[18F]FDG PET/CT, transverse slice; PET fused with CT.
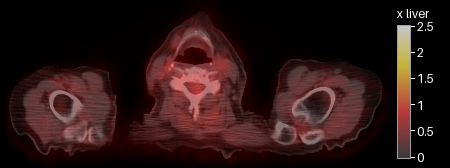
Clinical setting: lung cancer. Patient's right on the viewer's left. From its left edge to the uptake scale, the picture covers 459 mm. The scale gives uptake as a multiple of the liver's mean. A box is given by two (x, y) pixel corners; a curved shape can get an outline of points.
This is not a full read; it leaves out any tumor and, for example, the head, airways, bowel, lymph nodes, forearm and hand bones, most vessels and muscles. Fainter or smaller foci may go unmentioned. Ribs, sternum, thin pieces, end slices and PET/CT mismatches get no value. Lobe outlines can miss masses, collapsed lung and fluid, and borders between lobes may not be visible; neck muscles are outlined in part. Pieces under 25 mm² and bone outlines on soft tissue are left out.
Level of the middle cervical spine.
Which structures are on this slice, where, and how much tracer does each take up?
Anatomy and uptake:
Left clavicle: (276, 123)-(294, 141)
Right clavicle: (88, 129)-(100, 140)
Left humerus: (292, 87)-(334, 125); about 0.2 x liver
Right humerus: (49, 90)-(81, 123); about 0.3 x liver
Left scapula: (301, 123)-(322, 143); about 0.3 x liver
Right scapula: (65, 121)-(86, 140)
Cervical vertebrae (parts of two levels): outline (177, 68) (198, 68) (214, 72) (207, 78) (209, 82) (217, 80) (218, 89) (214, 92) (208, 91) (200, 98) (197, 113) (194, 107) (189, 110) (190, 100) (184, 91) (171, 85) (173, 77) (182, 77) and (176, 85)-(184, 87); about 0.6 x liver